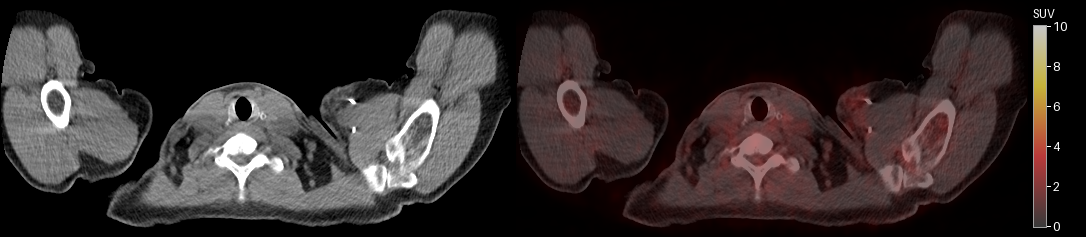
PET/CT with FDG, transverse slice; left: CT; right: fused PET/CT.
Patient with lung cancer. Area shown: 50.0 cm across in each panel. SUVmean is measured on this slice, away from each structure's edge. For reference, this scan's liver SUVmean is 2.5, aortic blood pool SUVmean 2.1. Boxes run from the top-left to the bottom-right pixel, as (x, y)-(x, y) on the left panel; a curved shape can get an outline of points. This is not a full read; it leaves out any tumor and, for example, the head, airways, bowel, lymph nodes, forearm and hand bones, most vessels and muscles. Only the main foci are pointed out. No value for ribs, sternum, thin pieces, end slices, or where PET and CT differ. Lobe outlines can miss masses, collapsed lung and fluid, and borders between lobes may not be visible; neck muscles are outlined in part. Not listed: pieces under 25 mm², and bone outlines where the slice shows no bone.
Lower neck.
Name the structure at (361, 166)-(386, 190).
Left clavicle.
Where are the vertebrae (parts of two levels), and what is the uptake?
Outline (238, 133) (256, 141) (256, 146) (250, 152) (228, 152) (226, 158) (240, 167) (247, 166) (258, 155) (267, 158) (267, 162) (250, 170) (242, 186) (228, 166) (218, 165) (211, 154) (204, 154) (206, 150) (227, 143) and (268, 158)-(282, 169); mean SUV 1.4.
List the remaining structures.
Right paraspinal muscles (part): (201, 169)-(234, 196); mean SUV 0.8
Left humerus: (387, 99)-(439, 173); mean SUV 1.1
Left paraspinal muscles (part): (249, 170)-(276, 197); mean SUV 1.0
Right humerus: (41, 80)-(70, 129); mean SUV 0.9
Left scapula: (387, 165)-(416, 187); mean SUV 0.8